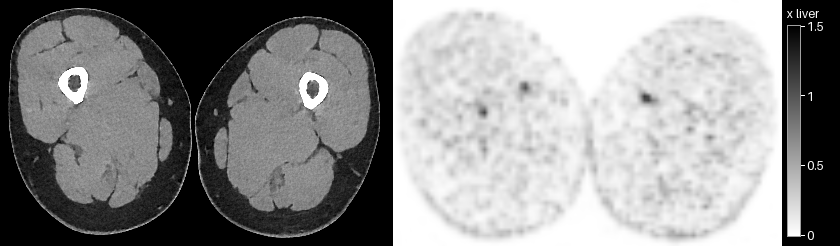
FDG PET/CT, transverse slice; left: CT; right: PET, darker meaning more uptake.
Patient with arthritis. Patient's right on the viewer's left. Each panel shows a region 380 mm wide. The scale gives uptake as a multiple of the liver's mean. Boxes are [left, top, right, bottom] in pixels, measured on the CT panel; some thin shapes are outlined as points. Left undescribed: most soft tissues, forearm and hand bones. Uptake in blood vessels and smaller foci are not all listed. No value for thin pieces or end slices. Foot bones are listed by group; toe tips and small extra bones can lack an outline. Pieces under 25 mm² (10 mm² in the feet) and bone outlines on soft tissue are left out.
Thighs.
| Structure | Location | Uptake |
|---|---|---|
| left femur | [299, 70, 329, 107] | mean uptake 0.1 times the liver's |
| right femur | [58, 65, 87, 103] | mean uptake 0.2 times the liver's |